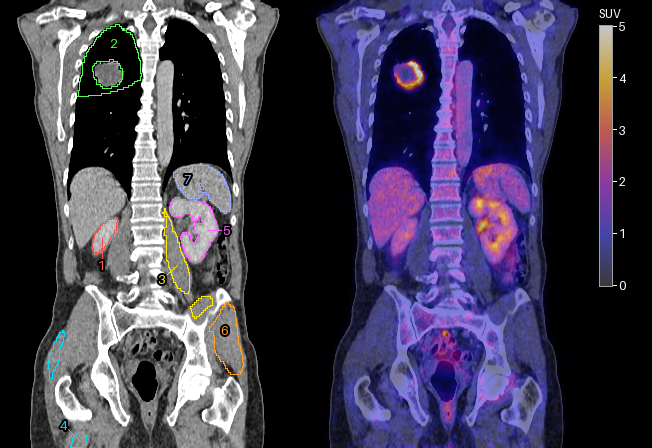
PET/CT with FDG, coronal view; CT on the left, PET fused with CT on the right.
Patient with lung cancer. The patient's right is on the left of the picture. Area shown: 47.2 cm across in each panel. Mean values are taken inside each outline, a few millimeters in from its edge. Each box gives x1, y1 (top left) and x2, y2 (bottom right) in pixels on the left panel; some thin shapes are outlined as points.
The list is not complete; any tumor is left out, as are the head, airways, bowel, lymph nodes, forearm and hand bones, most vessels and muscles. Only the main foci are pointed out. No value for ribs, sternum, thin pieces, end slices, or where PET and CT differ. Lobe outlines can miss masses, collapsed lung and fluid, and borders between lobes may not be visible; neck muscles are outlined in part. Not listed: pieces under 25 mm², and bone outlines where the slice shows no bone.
The plane lies in the back part of the trunk.
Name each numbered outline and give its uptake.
1: right kidney, SUVmean 2.2, similar to the liver
2: right upper lobe, SUVmean 0.3, well below the liver
3: left psoas and iliacus, SUVmean 0.7
4: right gluteus maximus, SUVmean 0.4
5: left kidney, SUVmean 2.7, above the liver
6: left gluteus medius, SUVmean 0.6
7: spleen, SUVmean 2.0, similar to the liver
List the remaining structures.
Liver: x1=70 y1=169 x2=124 y2=246; SUVmean 2.0
Left lower lobe: x1=162 y1=82 x2=230 y2=186; SUVmean 0.5, well below the liver
Right lower lobe: x1=68 y1=81 x2=141 y2=196; SUVmean 0.4, well below the liver
Left upper lobe: x1=159 y1=19 x2=222 y2=89; SUVmean 0.3, well below the liver
Aorta: x1=156 y1=62 x2=172 y2=166; SUVmean 1.6, below the liver
Left deep back muscles: x1=154 y1=0 x2=168 y2=6
Right deep back muscles: x1=125 y1=0 x2=143 y2=10; SUVmean 0.9
Left gluteus maximus: x1=217 y1=446 x2=224 y2=447
Right gluteus medius: x1=56 y1=292 x2=95 y2=378; SUVmean 0.6
Left gluteus minimus: x1=204 y1=330 x2=221 y2=374; SUVmean 0.6
Right psoas: x1=110 y1=208 x2=128 y2=273; SUVmean 0.7
Left ilium, acetabulum and ischium: outline 217,289 223,289 229,299 219,306 215,312 207,315 207,321 203,328 202,340 205,359 210,367 210,374 205,377 205,380 195,382 199,395 196,398 188,398 181,405 171,426 167,421 167,416 176,406 178,379 187,357 187,349 181,337 185,331 188,317 194,324 199,324 204,320 206,313 215,305 215,292; SUVmean 1.0
Right ilium, acetabulum and ischium: outline 87,285 97,287 97,290 111,302 109,314 111,325 116,334 116,342 109,345 106,353 111,368 116,375 119,404 128,416 126,425 121,425 115,419 109,401 100,395 92,380 92,369 100,353 98,351 100,315 93,296 86,290; SUVmean 1.0
Sacrum: x1=111 y1=302 x2=186 y2=338; SUVmean 1.4
Left clavicle: x1=206 y1=2 x2=219 y2=10; SUVmean 0.6
Right clavicle: x1=56 y1=7 x2=85 y2=18; SUVmean 1.0
Left femur: x1=202 y1=377 x2=241 y2=432 and x1=190 y1=375 x2=208 y2=395; SUVmean 0.5
Right femur: x1=55 y1=375 x2=90 y2=421; SUVmean 0.4
Left humerus: x1=233 y1=9 x2=254 y2=31; SUVmean 0.4
Left scapula: outline 217,9 227,21 230,19 236,28 245,32 240,70 231,50 225,28 222,25 217,25 214,21 213,15 and x1=239 y1=81 x2=244 y2=126 and x1=241 y1=0 x2=253 y2=10; SUVmean 0.9
Right scapula: outline 77,24 79,28 78,35 67,45 61,64 59,119 64,136 63,140 59,140 57,134 59,108 57,88 60,72 60,54 57,32 59,30 71,30 and x1=37 y1=9 x2=56 y2=23; SUVmean 0.8
Vertebrae (parts of 18 levels): x1=143 y1=0 x2=155 y2=10 and x1=151 y1=7 x2=172 y2=21 and x1=125 y1=11 x2=146 y2=23 and x1=135 y1=22 x2=161 y2=42 and x1=141 y1=43 x2=158 y2=57 and x1=142 y1=58 x2=157 y2=72 and x1=141 y1=71 x2=154 y2=83 and x1=141 y1=84 x2=153 y2=98 and x1=138 y1=101 x2=151 y2=111 and x1=136 y1=114 x2=152 y2=126 and x1=134 y1=129 x2=154 y2=143 and x1=133 y1=146 x2=156 y2=160 and x1=131 y1=165 x2=160 y2=179 and x1=131 y1=184 x2=160 y2=200 and x1=131 y1=204 x2=163 y2=222 and x1=131 y1=225 x2=163 y2=243 and x1=129 y1=247 x2=161 y2=265 and x1=150 y1=270 x2=165 y2=280 and x1=117 y1=272 x2=137 y2=282 and x1=150 y1=283 x2=158 y2=286 and x1=117 y1=287 x2=137 y2=301 and x1=141 y1=291 x2=174 y2=306; SUVmean 1.7
Right ribs: x1=129 y1=26 x2=133 y2=31 and x1=123 y1=28 x2=127 y2=29 and x1=89 y1=30 x2=99 y2=38 and x1=136 y1=39 x2=139 y2=46 and x1=80 y1=45 x2=86 y2=55 and x1=75 y1=60 x2=81 y2=68 and x1=73 y1=75 x2=78 y2=87 and x1=70 y1=92 x2=76 y2=104 and x1=70 y1=112 x2=74 y2=126 and x1=68 y1=137 x2=72 y2=153 and x1=64 y1=169 x2=67 y2=183 and x1=65 y1=204 x2=67 y2=215 and x1=68 y1=236 x2=72 y2=246
Left ribs: outline 174,11 180,11 181,13 186,13 187,15 190,15 196,23 190,20 186,20 185,18 180,18 179,16 176,16 175,14 173,14 and x1=161 y1=26 x2=165 y2=33 and x1=206 y1=34 x2=214 y2=42 and x1=218 y1=52 x2=224 y2=65 and x1=222 y1=73 x2=226 y2=81 and x1=225 y1=92 x2=229 y2=102 and x1=227 y1=109 x2=231 y2=121 and x1=227 y1=127 x2=231 y2=141 and x1=227 y1=150 x2=232 y2=166 and x1=233 y1=182 x2=237 y2=194 and x1=231 y1=216 x2=235 y2=224
On PET there is increased uptake at x1=178 y1=201 x2=181 y2=205 and x1=180 y1=221 x2=187 y2=230, in or next to the left kidney (highest among them: peak SUV 4.7 in this picture).
There is a focus of increased uptake in the right lung field, in or next to the right upper lobe (peak above SUV 5, the top of the scale), at x1=97 y1=60 x2=124 y2=89.